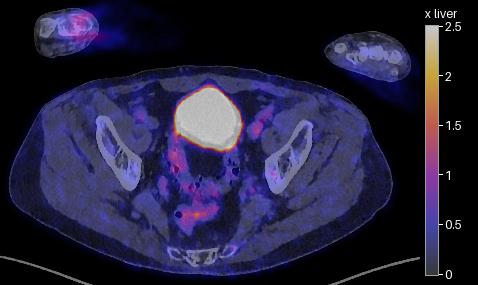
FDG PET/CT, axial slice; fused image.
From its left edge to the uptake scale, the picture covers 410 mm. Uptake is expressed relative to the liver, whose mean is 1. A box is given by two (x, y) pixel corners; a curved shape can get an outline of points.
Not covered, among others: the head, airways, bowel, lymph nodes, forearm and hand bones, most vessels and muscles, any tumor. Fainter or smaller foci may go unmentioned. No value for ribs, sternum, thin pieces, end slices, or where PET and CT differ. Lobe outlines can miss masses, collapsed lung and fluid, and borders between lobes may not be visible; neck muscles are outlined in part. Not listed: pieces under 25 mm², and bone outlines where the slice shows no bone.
The slice passes through the pelvis.
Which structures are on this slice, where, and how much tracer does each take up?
The bladder is at (177, 85)-(235, 143), peak above the display maximum of 2.5 x liver. The right external iliac artery is at (136, 106)-(146, 119). The left external iliac vein is at (247, 122)-(260, 137). The right external iliac vein is at (144, 115)-(158, 128). Left gluteus maximus, outline (353, 178) (359, 180) (359, 191) (345, 210) (257, 258) (239, 256) (239, 251) (259, 232) (314, 205), about 0.2 x liver. Right gluteus maximus outline (44, 168) (51, 169) (64, 182) (89, 192) (154, 232) (165, 249) (165, 258) (152, 258) (56, 207) (42, 188): about 0.2 x liver. Left gluteus medius outline (346, 115) (352, 115) (360, 123) (352, 173) (331, 193) (300, 207) (290, 207) (289, 200) (293, 195) (311, 182) (338, 150) (338, 123): about 0.2 x liver. Right gluteus medius, (46, 111)-(94, 187), about 0.2 x liver. Left gluteus minimus, outline (327, 117) (339, 120) (331, 148) (308, 181) (300, 187) (292, 187) (293, 180) (315, 147) (318, 126), about 0.2 x liver. Right gluteus minimus outline (72, 109) (78, 109) (88, 118) (95, 148) (111, 169) (117, 184) (96, 173) (82, 153) (70, 124): about 0.2 x liver. Left iliopsoas muscle (261, 97)-(315, 150): about 0.3 x liver. The right iliopsoas muscle is at (93, 95)-(148, 150), about 0.3 x liver. Left iliac bone, (265, 121)-(312, 193), about 0.3 x liver. Right iliac bone, (96, 116)-(140, 190), about 0.3 x liver. Sacrum (168, 246)-(236, 267): about 0.2 x liver.